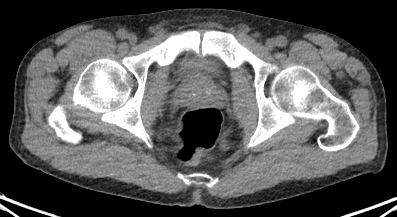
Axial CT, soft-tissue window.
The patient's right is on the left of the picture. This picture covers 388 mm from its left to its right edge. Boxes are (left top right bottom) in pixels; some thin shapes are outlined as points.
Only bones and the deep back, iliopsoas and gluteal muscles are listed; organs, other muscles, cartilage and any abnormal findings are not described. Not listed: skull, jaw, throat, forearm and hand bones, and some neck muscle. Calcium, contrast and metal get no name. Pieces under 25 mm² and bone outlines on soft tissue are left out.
The slice passes through the pelvis.
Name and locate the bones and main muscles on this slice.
Structures:
Left hip bone: outline 208,32 230,34 246,50 276,67 266,76 263,93 291,114 292,123 248,147 259,119 254,69 247,61 232,67 220,57 204,53 203,38
Right hip bone: outline 189,32 198,35 197,49 183,48 169,63 156,64 147,73 139,105 147,143 130,131 104,121 102,115 105,111 126,102 137,90 137,79 123,64 123,59 142,54 174,35
Coccyx or lowest sacrum: (179 174 215 186)
Left femur: (272 65 358 150)
Right femur: (71 59 130 113) and (49 106 79 142)
Left gluteus maximus: (218 145 370 195)
Right gluteus maximus: (30 135 176 191)
Right gluteus medius: (28 97 51 131)
Left iliopsoas: (288 41 329 82)
Right iliopsoas: (68 30 117 53)